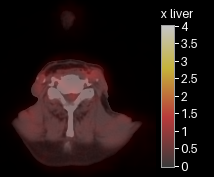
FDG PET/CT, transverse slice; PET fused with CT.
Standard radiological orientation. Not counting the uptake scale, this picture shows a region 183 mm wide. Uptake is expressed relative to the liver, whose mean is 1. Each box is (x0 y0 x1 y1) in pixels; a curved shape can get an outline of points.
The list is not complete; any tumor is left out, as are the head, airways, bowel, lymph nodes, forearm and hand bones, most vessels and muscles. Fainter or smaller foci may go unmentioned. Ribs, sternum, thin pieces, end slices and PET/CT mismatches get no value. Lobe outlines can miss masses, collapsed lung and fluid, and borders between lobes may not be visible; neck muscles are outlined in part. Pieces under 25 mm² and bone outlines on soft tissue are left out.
Level of the middle cervical spine.
On this slice:
- Left deep back muscles (part): (76 120 90 139)
- Right deep back muscles (part): (46 116 61 136)
- Cervical vertebrae (parts of three levels): (50 75 89 92) and outline 50,88 55,89 68,104 72,104 77,99 81,93 78,91 81,88 81,92 90,88 93,93 82,99 69,115 56,96 49,95 and (66 115 73 136); mean uptake 0.4 times the liver's